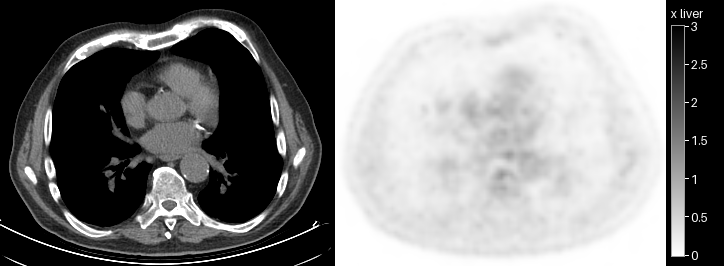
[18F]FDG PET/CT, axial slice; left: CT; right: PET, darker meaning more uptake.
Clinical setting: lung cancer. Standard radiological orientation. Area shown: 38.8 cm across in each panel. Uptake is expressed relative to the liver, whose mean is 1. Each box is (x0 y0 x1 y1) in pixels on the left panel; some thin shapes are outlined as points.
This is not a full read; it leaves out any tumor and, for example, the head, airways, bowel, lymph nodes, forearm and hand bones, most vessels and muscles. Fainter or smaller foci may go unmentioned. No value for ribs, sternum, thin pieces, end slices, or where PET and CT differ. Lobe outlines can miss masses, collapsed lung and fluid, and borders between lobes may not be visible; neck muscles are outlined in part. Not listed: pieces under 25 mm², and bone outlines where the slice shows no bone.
The slice passes through the chest.
[{"structure": "left lower lobe", "location": "(198 131 282 222)", "uptake": "mean uptake 0.3 times the liver's"}, {"structure": "right lower lobe", "location": "(52 145 150 226)", "uptake": "mean uptake 0.3 times the liver's"}, {"structure": "right middle lobe", "location": "(51 49 158 156)", "uptake": "mean uptake 0.2 times the liver's"}, {"structure": "left upper lobe", "location": "(173 29 273 145)", "uptake": "mean uptake 0.2 times the liver's"}, {"structure": "myocardium", "location": "(183 80 220 122)", "uptake": "mean uptake 0.4 times the liver's"}, {"structure": "left atrium", "location": "(143 121 197 154)", "uptake": "mean uptake 0.7 times the liver's"}, {"structure": "right atrium", "location": "(120 86 145 127)", "uptake": "mean uptake 0.7 times the liver's"}, {"structure": "right ventricle", "location": "(150 61 202 96)", "uptake": "mean uptake 0.6 times the liver's"}, {"structure": "aorta", "location": "(180 153 208 181) and (147 95 177 120)", "uptake": "mean uptake 0.8 times the liver's"}, {"structure": "left deep back muscles", "location": "(175 220 210 240)", "uptake": "mean uptake 0.4 times the liver's"}, {"structure": "right deep back muscles", "location": "(129 221 164 240)", "uptake": "mean uptake 0.3 times the liver's"}, {"structure": "left scapula", "location": "(294 149 304 166)"}, {"structure": "right scapula", "location": "(25 167 35 183)"}, {"structure": "sternum", "location": "(143 30 182 49)"}, {"structure": "vertebrae (parts of three levels)", "location": "(139 167 199 227) and (165 219 175 229) and (165 232 169 237)", "uptake": "mean uptake 0.7 times the liver's"}, {"structure": "right ribs", "location": "(65 52 83 70) and (45 111 50 144) and (45 160 54 177) and (50 185 59 201) and outline 66,213 92,230 111,232 101,236 88,235 73,226 66,217"}, {"structure": "left ribs", "location": "(238 33 259 62) and (270 100 278 124) and (277 135 285 155) and (277 173 287 196) and outline 190,195 204,216 223,225 243,225 261,215 263,217 245,231 209,226 190,207"}]